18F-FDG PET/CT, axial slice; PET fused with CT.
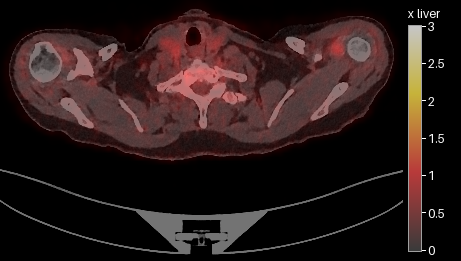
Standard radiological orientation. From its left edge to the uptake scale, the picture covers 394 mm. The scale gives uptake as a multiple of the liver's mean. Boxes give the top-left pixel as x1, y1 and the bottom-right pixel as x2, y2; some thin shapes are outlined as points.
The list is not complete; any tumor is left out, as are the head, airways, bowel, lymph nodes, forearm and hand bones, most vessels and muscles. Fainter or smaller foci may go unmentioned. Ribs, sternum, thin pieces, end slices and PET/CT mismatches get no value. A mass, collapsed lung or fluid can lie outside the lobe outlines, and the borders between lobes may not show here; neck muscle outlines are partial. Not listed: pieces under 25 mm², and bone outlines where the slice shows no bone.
Level of the thoracic inlet.
Structures:
Left thyroid lobe: x1=206 y1=36 x2=214 y2=53
Right thyroid lobe: x1=178 y1=36 x2=186 y2=53
Left deep back muscles: x1=208 y1=100 x2=232 y2=125; mean uptake 0.3 times the liver's
Right deep back muscles: x1=174 y1=100 x2=196 y2=124; mean uptake 0.3 times the liver's
Left clavicle: x1=283 y1=34 x2=303 y2=50
Right clavicle: x1=100 y1=40 x2=119 y2=58
Left humerus: x1=344 y1=27 x2=374 y2=66; mean uptake 0.1 times the liver's
Right humerus: x1=28 y1=40 x2=64 y2=84; mean uptake 0.1 times the liver's
Left scapula: x1=312 y1=40 x2=342 y2=67 and outline 335,83 345,83 346,89 329,103 322,116 307,121 307,117 320,106 and x1=270 y1=96 x2=290 y2=124; mean uptake 0.3 times the liver's
Right scapula: x1=61 y1=44 x2=94 y2=82 and outline 66,97 76,97 80,107 96,125 96,129 81,124 80,119 61,104 61,100 and x1=114 y1=99 x2=140 y2=130; mean uptake 0.4 times the liver's
Vertebrae (parts of two levels): x1=183 y1=64 x2=217 y2=84 and x1=214 y1=87 x2=237 y2=104 and outline 183,88 191,91 201,102 205,102 212,91 219,93 219,96 212,99 206,107 205,124 200,124 200,110 194,100 181,95 180,90; mean uptake 0.8 times the liver's
Right rib: x1=157 y1=73 x2=180 y2=90
Left ribs: x1=216 y1=67 x2=245 y2=80 and x1=234 y1=93 x2=244 y2=99